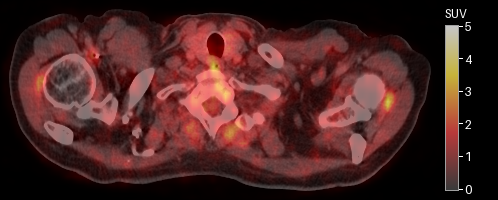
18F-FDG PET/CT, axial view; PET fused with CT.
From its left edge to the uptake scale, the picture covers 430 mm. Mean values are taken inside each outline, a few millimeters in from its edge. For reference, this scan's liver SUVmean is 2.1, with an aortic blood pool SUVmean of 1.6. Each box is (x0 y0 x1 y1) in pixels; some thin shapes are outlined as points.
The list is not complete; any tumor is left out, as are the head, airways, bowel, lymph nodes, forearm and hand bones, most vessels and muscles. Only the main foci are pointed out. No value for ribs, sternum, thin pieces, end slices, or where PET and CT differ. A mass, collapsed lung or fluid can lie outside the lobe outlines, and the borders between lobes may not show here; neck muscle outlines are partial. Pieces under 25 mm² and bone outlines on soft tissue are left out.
The slice passes through the thoracic inlet.
Left thyroid lobe, (220 30 241 60), SUVmean about 1.7, below the liver. The right thyroid lobe is at (186 27 212 61), SUVmean about 1.6, below the liver. The left deep back muscles are at (219 123 250 152), SUVmean about 1.9. The right deep back muscles are at (174 116 204 145), SUVmean about 1.7. Left clavicle, (258 44 283 68), SUVmean about 0.9. The right clavicle is at outline 149,68 153,72 146,88 122,118 132,83 139,73, SUVmean about 0.8. Left humerus (350 74 385 110): SUVmean about 0.6. Right humerus (43 54 95 111): SUVmean about 0.5. Left scapula outline 348,95 372,111 368,119 352,126 352,130 365,141 357,163 352,159 349,133 343,128 322,126 319,122 322,112 342,105: SUVmean about 1.0. Right scapula (73 94 116 124) and (45 121 72 144): SUVmean about 0.7. Vertebrae (parts of three levels), (196 70 224 81) and (179 82 236 138) and (236 114 252 130), SUVmean about 2.0. The right rib is at (157 84 185 98). Left ribs: (231 79 279 98) and (252 113 264 122).
Focal uptake in the lower neck, near the midline, next to the spine, at (211 62 217 70): peak SUV 3.5 in this picture. At the edge of a vertebra, degenerative change or muscle can take up FDG; infection, inflammation or a tumor can look the same.